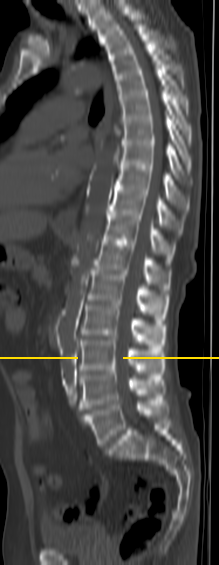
Sagittal CT along the spine; the yellow line, broken over the vertebra, marks the level of the next picture.
Level: L3.
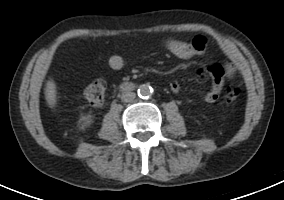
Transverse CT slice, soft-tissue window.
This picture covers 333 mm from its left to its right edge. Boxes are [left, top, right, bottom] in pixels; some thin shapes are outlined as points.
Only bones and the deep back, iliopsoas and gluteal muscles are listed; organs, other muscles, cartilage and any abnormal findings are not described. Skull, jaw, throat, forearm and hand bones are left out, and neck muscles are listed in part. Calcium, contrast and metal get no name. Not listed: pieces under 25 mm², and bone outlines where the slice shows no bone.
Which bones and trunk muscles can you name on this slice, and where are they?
| Structure | Location |
|---|---|
| L3 | [123, 103, 166, 173] |
| left paraspinal muscles | [151, 147, 199, 179] |
| right paraspinal muscles | [90, 151, 140, 180] |
| left psoas muscle | [165, 103, 184, 136] |
| right psoas muscle | [99, 105, 120, 140] |